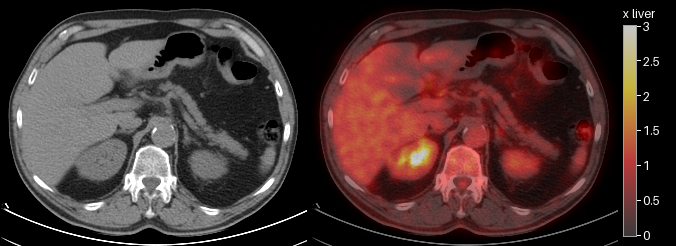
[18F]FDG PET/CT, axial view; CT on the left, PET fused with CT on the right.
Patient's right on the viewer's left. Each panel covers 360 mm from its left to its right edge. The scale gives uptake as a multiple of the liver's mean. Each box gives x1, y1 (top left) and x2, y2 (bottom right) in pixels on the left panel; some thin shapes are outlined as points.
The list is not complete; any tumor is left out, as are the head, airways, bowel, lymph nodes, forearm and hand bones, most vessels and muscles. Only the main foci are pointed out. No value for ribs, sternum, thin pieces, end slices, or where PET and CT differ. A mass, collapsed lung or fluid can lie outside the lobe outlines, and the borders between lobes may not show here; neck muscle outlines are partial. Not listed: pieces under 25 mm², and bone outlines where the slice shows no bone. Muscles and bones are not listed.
Abdomen.
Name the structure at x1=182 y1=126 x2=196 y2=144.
Left adrenal gland.
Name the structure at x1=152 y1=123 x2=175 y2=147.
Aorta, mean uptake 0.9 times the liver's.
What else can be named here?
Left kidney: x1=190 y1=150 x2=226 y2=179; mean uptake 1.1 times the liver's
Portal and splenic vein: x1=90 y1=98 x2=137 y2=109 and x1=182 y1=110 x2=197 y2=130
Right kidney: x1=76 y1=139 x2=126 y2=179; mean uptake 1.8 times the liver's
Pancreas: outline 166,82 180,86 196,103 206,125 213,132 225,131 238,141 247,151 246,156 236,156 219,144 213,144 207,131 195,124 195,119 186,105 179,98 168,95 167,90 159,88 159,85; mean uptake 0.6 times the liver's
Liver: x1=22 y1=39 x2=165 y2=185; mean uptake on this slice 1.0 times the whole liver's mean
Stomach: x1=138 y1=31 x2=206 y2=79; mean uptake 0.3 times the liver's
Inferior vena cava: x1=118 y1=116 x2=141 y2=129
Right adrenal gland: x1=117 y1=130 x2=133 y2=134
Spleen: x1=261 y1=145 x2=275 y2=171
On PET there is increased uptake at x1=99 y1=146 x2=117 y2=165, in or next to the right kidney (peak above 3 times the liver's mean, the top of the scale).